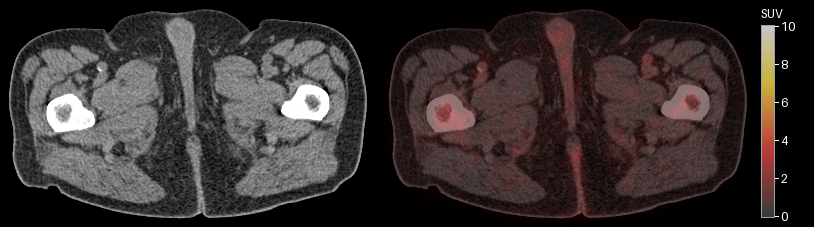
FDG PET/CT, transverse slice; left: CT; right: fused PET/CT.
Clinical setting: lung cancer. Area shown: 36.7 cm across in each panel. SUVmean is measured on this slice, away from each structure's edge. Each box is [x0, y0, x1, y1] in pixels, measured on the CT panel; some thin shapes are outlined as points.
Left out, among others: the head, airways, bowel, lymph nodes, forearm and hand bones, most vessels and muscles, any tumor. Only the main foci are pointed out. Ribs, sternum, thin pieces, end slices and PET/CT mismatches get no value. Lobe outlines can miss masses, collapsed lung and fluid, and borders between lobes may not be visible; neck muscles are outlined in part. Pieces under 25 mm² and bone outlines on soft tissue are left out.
Level of the upper thighs, below the pelvic bones.
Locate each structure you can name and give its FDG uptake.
| Structure | Location | Uptake |
|---|---|---|
| left gluteus maximus | [239, 133, 332, 194] | SUVmean 0.5 |
| right gluteus maximus | [39, 144, 158, 200] | SUVmean 0.5 |
| left femur | [282, 84, 329, 119] | SUVmean 1.1 |
| right femur | [46, 94, 93, 131] | SUVmean 1.5 |